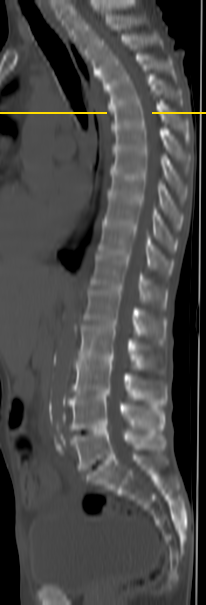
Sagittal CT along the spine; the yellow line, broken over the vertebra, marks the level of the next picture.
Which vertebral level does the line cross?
The line runs through the body of T6.
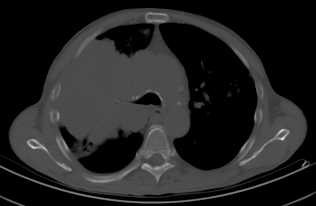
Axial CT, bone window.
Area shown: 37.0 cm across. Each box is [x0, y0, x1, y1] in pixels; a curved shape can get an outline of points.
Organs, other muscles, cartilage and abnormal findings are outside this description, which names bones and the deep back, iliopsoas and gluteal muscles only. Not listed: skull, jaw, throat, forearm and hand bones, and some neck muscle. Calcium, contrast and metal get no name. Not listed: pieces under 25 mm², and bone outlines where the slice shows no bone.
Anatomy:
T6 vertebra: [141, 127, 169, 159] and outline 166,163 173,166 166,169 157,180 149,171 141,167 144,165 145,167 147,166 150,168 161,166
Left 3rd rib: [233, 48, 248, 66]
Left 4th rib: [256, 84, 262, 97]
Left 5th rib: [254, 110, 261, 123]
Left 6th rib: [239, 138, 254, 159]
Right 3rd rib: [76, 31, 98, 55]
Right 4th rib: [52, 84, 59, 100]
Right 5th rib: [51, 111, 58, 123]
Right 6th rib: [56, 137, 69, 159]
Right 7th rib: outline 140,156 139,164 117,180 93,182 87,179 116,175 133,164 136,157
Sternum: [145, 12, 168, 22]
Left scapula: outline 281,129 288,131 284,139 270,141 254,157 244,164 240,164 241,161 250,157
Right scapula: outline 29,139 35,139 42,144 55,160 65,164 70,170 60,166 43,149 34,149 30,147 27,143
Left deep back muscles: [162, 170, 189, 187]
Right deep back muscles: [125, 172, 153, 189]